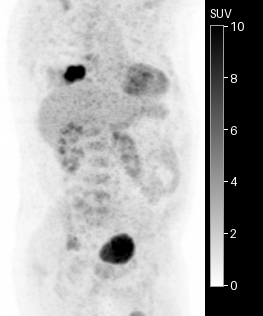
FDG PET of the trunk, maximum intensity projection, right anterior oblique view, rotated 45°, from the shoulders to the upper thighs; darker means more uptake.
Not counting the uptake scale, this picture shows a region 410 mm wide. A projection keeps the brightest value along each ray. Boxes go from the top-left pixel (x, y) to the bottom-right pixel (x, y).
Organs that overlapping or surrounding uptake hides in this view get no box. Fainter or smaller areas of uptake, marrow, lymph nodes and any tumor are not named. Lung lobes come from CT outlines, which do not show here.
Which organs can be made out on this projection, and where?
[{"structure": "heart", "location": "(92, 57) to (171, 108)", "uptake": "peak SUV 7.2 in this picture"}, {"structure": "liver", "location": "(35, 79) to (153, 151)", "uptake": "projected value about SUV 2.7"}, {"structure": "right kidney", "location": "(51, 116) to (90, 180)", "uptake": "peak SUV 6.3 in this picture"}, {"structure": "left kidney", "location": "(106, 126) to (147, 186)", "uptake": "peak SUV 6.3 in this picture"}, {"structure": "urinary bladder", "location": "(96, 233) to (137, 270)", "uptake": "peak above SUV 10, the top of the scale"}]
Increased uptake in the chest, right of the midline covers (47, 62) to (88, 86) (peak above SUV 10, the top of the scale). Focal uptake over the spine, at (84, 54) to (91, 60): peak SUV 5.0 in this picture. There is a focus of increased uptake over the right hip bone (peak SUV 4.8 in this picture), at (66, 240) to (76, 249). A focus of increased uptake lies in the right arm or shoulder, at (60, 0) to (70, 10); peak SUV 4.2 in this picture. Focal uptake in the chest, near the midline, at (90, 54) to (100, 65): peak SUV 3.9 in this picture.